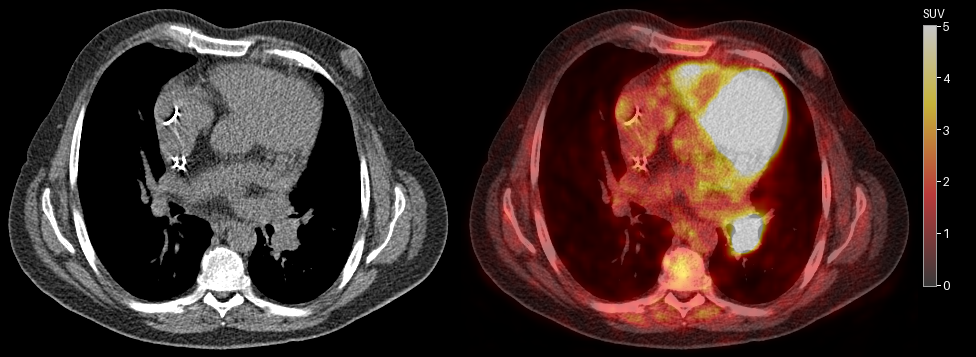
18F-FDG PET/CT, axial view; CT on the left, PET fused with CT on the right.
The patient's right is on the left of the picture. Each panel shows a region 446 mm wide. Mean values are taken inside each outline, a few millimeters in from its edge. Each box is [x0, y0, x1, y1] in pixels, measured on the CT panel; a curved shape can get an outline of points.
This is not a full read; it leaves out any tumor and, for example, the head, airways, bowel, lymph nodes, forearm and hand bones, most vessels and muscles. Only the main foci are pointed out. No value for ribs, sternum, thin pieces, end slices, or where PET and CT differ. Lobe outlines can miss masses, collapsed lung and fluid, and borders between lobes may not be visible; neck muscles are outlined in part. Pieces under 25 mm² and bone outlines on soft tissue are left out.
Thoracic level.
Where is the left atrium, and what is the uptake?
At [198, 165, 258, 198]; SUVmean 2.0.
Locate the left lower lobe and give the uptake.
At [248, 242, 346, 302]; SUVmean 0.8.
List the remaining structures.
Vertebrae (parts of two levels): [202, 248, 244, 290] and [205, 294, 215, 299] and [230, 294, 241, 301] and [204, 299, 243, 315]; SUVmean 2.6
Myocardium: [247, 83, 321, 159]; above SUV 5, the top of the scale
Aorta: [210, 120, 249, 153] and [227, 223, 257, 252]; SUVmean 2.2
Left ventricle: [282, 105, 304, 133]
Right ventricle: [201, 63, 292, 119]; SUVmean 4.0
Right ribs: [70, 111, 83, 187] and outline 74,214 78,214 83,223 97,272 85,256 79,241 and outline 199,280 204,287 203,293 179,311 150,312 134,307 134,303 161,305 186,297 196,290
Right scapula: outline 46,190 49,191 49,202 57,228 72,247 72,251 60,241 43,209 43,195
Right upper lobe: [79, 177, 121, 222]
Left scapula: outline 396,188 403,196 404,207 394,222 386,244 368,261 368,256 384,242 388,235 395,215
Pulmonary artery: [279, 228, 297, 248]
Right atrium: [158, 85, 212, 153]; SUVmean 2.1
Sternum: [190, 32, 250, 55]
Left deep back muscles: [228, 306, 270, 327]; SUVmean 2.1
Right middle lobe: [79, 45, 194, 211]; SUVmean 0.6
Right deep back muscles: [171, 306, 217, 327]; SUVmean 2.0
Right lower lobe: [87, 212, 212, 299]; SUVmean 0.7
Left ribs: outline 293,51 300,52 314,60 334,82 314,68 305,67 303,64 299,65 298,59 293,58 291,54 and [361, 162, 367, 218] and outline 361,240 360,258 354,272 339,287 344,278 345,265 352,255 353,249 and outline 248,279 250,289 256,297 290,309 301,309 304,313 288,315 268,312 243,293 242,288
Left upper lobe: [290, 74, 360, 253]; SUVmean 0.8
There is a focus of increased uptake in the chest, left of the midline, next to the left upper lobe (peak above SUV 5, the top of the scale), at [263, 212, 303, 253].